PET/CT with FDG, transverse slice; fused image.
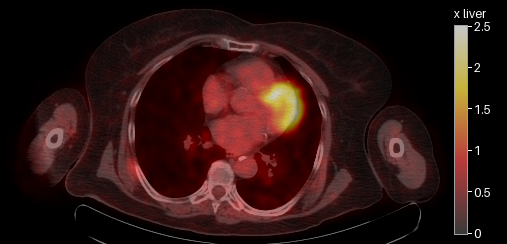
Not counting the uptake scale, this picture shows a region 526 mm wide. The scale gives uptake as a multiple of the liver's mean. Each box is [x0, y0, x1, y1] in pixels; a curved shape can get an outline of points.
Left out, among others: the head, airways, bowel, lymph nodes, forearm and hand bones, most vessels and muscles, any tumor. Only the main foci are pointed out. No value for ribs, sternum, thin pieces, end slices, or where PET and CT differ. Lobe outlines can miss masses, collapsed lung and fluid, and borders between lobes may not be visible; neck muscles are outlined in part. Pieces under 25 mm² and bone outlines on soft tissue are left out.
The slice passes through the chest.
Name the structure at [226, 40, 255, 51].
Sternum.
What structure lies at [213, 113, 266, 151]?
Left atrium, mean uptake 0.7 times the liver's.
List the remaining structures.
Myocardium: [256, 83, 296, 133]; mean uptake 1.7 times the liver's
Aorta: [234, 157, 256, 178] and [231, 88, 250, 111]; mean uptake 0.7 times the liver's
Left humerus: [389, 138, 403, 156]; mean uptake 0.3 times the liver's
Left lower lobe: [237, 145, 315, 208]; mean uptake 0.4 times the liver's
Right middle lobe: [138, 48, 236, 124]; mean uptake 0.2 times the liver's
Left ventricle: [251, 96, 286, 124]
Right upper lobe: [218, 49, 235, 55]
Right lower lobe: [134, 103, 223, 197]; mean uptake 0.3 times the liver's
Left deep back muscles: [219, 205, 247, 220]; mean uptake 0.5 times the liver's
Right atrium: [201, 74, 228, 112]; mean uptake 0.8 times the liver's
Left upper lobe: [271, 58, 320, 153]; mean uptake 0.5 times the liver's
Vertebrae (parts of two levels): outline 216,162 229,167 232,173 229,193 240,209 221,199 226,193 221,184 211,188 213,198 192,203 207,190 209,172 and [213, 202, 219, 211]
Right ribs: [153, 56, 170, 70] and [131, 84, 143, 106] and [129, 117, 134, 143] and outline 135,163 137,163 150,187 162,197 171,199 172,202 158,200 148,193 137,174 and [183, 182, 206, 201]
Right humerus: [46, 128, 63, 147]; mean uptake 0.3 times the liver's
Right deep back muscles: [182, 202, 211, 214]
Right ventricle: [229, 60, 274, 91]; mean uptake 0.7 times the liver's
Left ribs: [301, 71, 312, 85] and [319, 100, 325, 118] and [313, 141, 323, 172] and outline 233,186 245,203 259,211 280,208 295,198 303,187 305,190 286,211 277,215 258,215 241,207 231,193